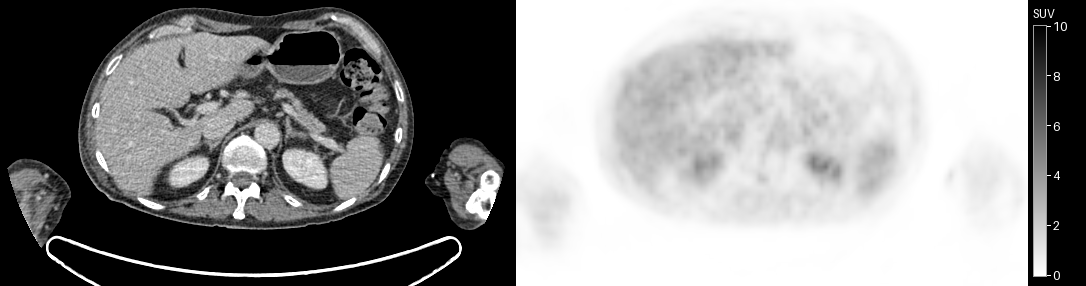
FDG PET/CT, axial slice; left: CT; right: PET, darker meaning more uptake.
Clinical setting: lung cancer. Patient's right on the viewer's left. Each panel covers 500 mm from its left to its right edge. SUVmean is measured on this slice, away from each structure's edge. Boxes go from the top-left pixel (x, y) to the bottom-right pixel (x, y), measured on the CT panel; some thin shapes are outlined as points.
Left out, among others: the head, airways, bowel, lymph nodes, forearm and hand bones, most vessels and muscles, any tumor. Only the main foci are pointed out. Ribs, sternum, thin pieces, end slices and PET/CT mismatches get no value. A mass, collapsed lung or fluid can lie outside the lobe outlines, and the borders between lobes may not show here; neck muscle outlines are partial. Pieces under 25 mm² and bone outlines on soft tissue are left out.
Abdomen.
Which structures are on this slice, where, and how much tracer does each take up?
On this slice:
Left adrenal gland: (286, 120) to (302, 137)
Right adrenal gland: (198, 140) to (220, 150)
Left kidney: (283, 148) to (327, 188); SUVmean 3.4
Right kidney: (167, 155) to (208, 187); SUVmean 3.2
Liver: (95, 32) to (268, 194); SUVmean 2.5
Pancreas: outline (268, 86) (290, 91) (325, 126) (325, 130) (314, 133) (304, 127) (295, 119) (297, 114) (289, 98) (269, 90); SUVmean 2.0
Spleen: (331, 135) to (382, 199); SUVmean 2.4
Stomach: (240, 29) to (342, 84); SUVmean 0.6
Aorta: (254, 123) to (279, 147); SUVmean 2.1
Inferior vena cava: (201, 115) to (234, 139); SUVmean 2.4
Portal and splenic vein: (311, 134) to (340, 150) and (197, 102) to (220, 113) and (281, 103) to (296, 117)
Left deep back muscles: (248, 194) to (303, 219); SUVmean 1.1
Right deep back muscles: (186, 194) to (233, 216); SUVmean 1.1
Vertebrae (parts of two levels): (224, 135) to (263, 156) and (221, 183) to (231, 199) and (251, 183) to (262, 201) and (229, 188) to (256, 218)
Right ribs: (107, 55) to (122, 73) and (92, 103) to (99, 116) and (97, 151) to (106, 170) and (197, 188) to (208, 199) and (138, 197) to (162, 208)
Left ribs: (395, 82) to (402, 101) and (395, 128) to (400, 141) and (380, 163) to (390, 181) and (285, 195) to (300, 205) and (337, 199) to (356, 208)
On PET there is increased uptake at (294, 156) to (312, 171) and (318, 169) to (322, 175), in or next to the left kidney (highest among them: peak SUV 5.2 in this picture). On PET there is increased uptake at (180, 161) to (186, 171), in or next to the right kidney (peak SUV 4.5 in this picture).